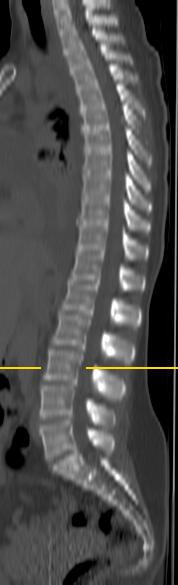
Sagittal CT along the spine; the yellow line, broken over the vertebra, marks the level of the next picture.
The line crosses the L3 vertebral body.
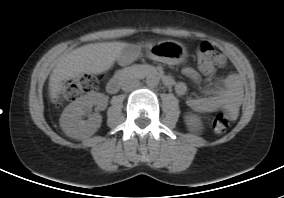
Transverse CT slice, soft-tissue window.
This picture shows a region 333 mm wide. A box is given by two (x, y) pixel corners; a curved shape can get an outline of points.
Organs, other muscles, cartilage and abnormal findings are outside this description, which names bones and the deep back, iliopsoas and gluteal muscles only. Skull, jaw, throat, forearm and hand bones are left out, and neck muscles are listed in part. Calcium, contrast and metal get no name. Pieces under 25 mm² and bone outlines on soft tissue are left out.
[{"structure": "L3 vertebra", "location": "(111, 89)-(175, 140)"}, {"structure": "left deep back muscles", "location": "(148, 138)-(192, 170)"}, {"structure": "right deep back muscles", "location": "(93, 138)-(139, 168)"}, {"structure": "left psoas", "location": "(161, 95)-(177, 126)"}, {"structure": "right psoas", "location": "(107, 96)-(122, 126)"}]